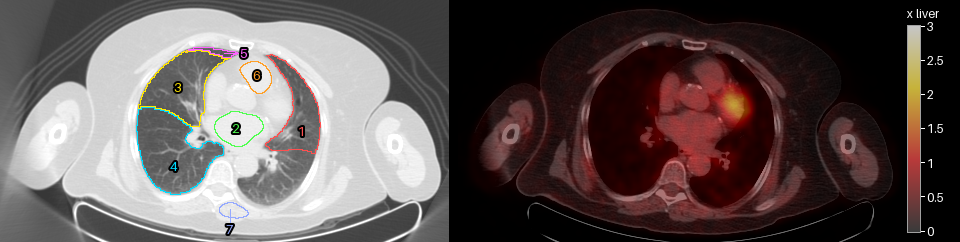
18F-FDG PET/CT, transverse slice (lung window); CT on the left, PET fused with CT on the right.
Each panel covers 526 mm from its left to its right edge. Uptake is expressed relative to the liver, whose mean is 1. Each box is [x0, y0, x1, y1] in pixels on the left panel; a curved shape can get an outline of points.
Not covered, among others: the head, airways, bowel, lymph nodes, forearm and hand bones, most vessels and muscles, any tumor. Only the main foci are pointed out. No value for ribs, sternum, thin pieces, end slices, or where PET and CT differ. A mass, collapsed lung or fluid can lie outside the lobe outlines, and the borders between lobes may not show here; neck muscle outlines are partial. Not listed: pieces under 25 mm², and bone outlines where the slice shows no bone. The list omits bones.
Thoracic level.
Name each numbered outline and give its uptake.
1: left upper lobe, mean uptake 0.3 times the liver's
2: left atrium, mean uptake 0.8 times the liver's
3: right middle lobe, mean uptake 0.3 times the liver's
4: right lower lobe, mean uptake 0.3 times the liver's
5: right upper lobe
6: right ventricle, mean uptake 0.6 times the liver's
7: left deep back muscles, mean uptake 0.5 times the liver's
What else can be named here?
Left lower lobe: [237, 146, 314, 205]; mean uptake 0.4 times the liver's
Myocardium: [264, 95, 287, 119]
Right atrium: [205, 73, 224, 104]; mean uptake 0.7 times the liver's
Aorta: [225, 84, 253, 109] and [234, 154, 258, 176]; mean uptake 0.8 times the liver's
Right deep back muscles: [186, 197, 210, 210]; mean uptake 0.4 times the liver's